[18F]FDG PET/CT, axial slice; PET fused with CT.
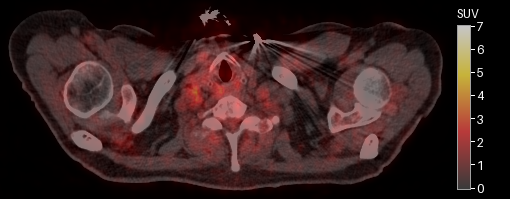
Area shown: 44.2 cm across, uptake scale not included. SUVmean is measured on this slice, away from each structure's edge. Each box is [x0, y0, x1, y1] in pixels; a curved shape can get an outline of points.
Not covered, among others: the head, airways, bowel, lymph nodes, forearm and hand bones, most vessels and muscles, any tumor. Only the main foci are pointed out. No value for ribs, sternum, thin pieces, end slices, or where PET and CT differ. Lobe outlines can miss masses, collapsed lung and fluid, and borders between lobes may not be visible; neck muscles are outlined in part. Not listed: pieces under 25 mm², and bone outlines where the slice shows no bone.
Level of the thoracic inlet.
[{"structure": "right thyroid lobe", "location": "[202, 79, 208, 89]"}, {"structure": "left deep back muscles", "location": "[240, 134, 270, 164]", "uptake": "SUVmean 1.0"}, {"structure": "right deep back muscles", "location": "[193, 134, 225, 161]", "uptake": "SUVmean 1.2"}, {"structure": "left clavicle", "location": "[271, 66, 296, 88]", "uptake": "SUVmean 0.8"}, {"structure": "right clavicle", "location": "outline 169,69 176,74 174,81 159,99 147,125 137,132 132,131 131,127 144,111 157,81", "uptake": "SUVmean 0.5"}, {"structure": "left humerus", "location": "[353, 68, 389, 108]", "uptake": "SUVmean 0.3"}, {"structure": "right humerus", "location": "[63, 61, 113, 118]", "uptake": "SUVmean 0.4"}, {"structure": "left scapula", "location": "[328, 101, 383, 132] and [360, 133, 378, 158]", "uptake": "SUVmean 0.9"}, {"structure": "right scapula", "location": "[94, 85, 135, 128] and [72, 131, 101, 151]", "uptake": "SUVmean 0.8"}, {"structure": "vertebrae (parts of two levels)", "location": "[197, 96, 245, 118] and [240, 117, 272, 132] and [203, 119, 218, 128] and [208, 119, 221, 127] and [226, 133, 238, 170]", "uptake": "SUVmean 1.5"}, {"structure": "left rib", "location": "[271, 116, 279, 123]"}]
There is a focus of increased uptake at the level of the lower neck, right of the midline (peak SUV 3.6 in this picture), at [190, 86, 199, 101]. Focal uptake at the level of the lower neck, near the midline, at [218, 87, 222, 93]: peak SUV 3.0 in this picture.